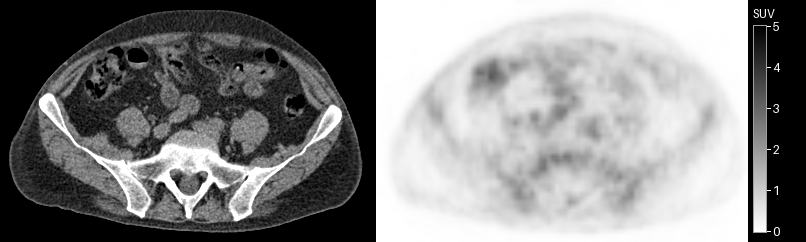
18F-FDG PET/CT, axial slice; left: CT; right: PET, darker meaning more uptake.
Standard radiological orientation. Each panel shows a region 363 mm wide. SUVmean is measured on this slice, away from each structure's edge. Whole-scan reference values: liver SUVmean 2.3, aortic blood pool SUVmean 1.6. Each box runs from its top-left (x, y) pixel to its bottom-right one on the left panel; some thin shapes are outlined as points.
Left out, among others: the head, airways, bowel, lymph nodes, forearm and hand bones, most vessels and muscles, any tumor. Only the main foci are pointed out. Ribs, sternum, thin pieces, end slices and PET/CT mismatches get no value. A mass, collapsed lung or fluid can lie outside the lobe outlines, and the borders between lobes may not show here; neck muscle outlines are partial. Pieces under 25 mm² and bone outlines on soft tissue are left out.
The slice passes through the pelvis.
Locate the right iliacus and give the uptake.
At (81, 136) to (126, 157); SUVmean 0.8.
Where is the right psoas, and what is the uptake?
At (118, 109) to (148, 140); SUVmean 1.2.
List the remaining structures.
Left iliac vein: (194, 121) to (220, 142); SUVmean 1.6, below the liver
Left iliac artery: (210, 118) to (225, 129)
Left iliacus: outline (317, 116) (319, 122) (316, 129) (297, 151) (269, 165) (257, 162) (260, 156) (268, 155) (278, 147) (300, 141); SUVmean 0.8
Left gluteus medius: outline (334, 130) (336, 142) (314, 171) (277, 199) (258, 200) (261, 190) (281, 170); SUVmean 0.7
Right gluteus medius: outline (41, 118) (45, 118) (90, 163) (114, 178) (122, 189) (122, 197) (118, 199) (106, 194) (50, 160) (41, 143); SUVmean 0.7
Right iliac artery: (167, 109) to (186, 123)
Sacrum: outline (169, 143) (208, 147) (227, 163) (248, 167) (251, 171) (243, 179) (222, 188) (210, 183) (191, 211) (186, 212) (184, 204) (162, 180) (155, 182) (148, 177) (137, 177) (127, 168) (127, 161) (151, 158); SUVmean 1.7
Right ilium: outline (49, 92) (56, 99) (63, 122) (81, 144) (104, 158) (123, 159) (126, 169) (142, 184) (149, 196) (149, 205) (142, 217) (127, 209) (126, 193) (117, 178) (96, 158) (78, 148) (41, 109) (40, 98); SUVmean 1.4
Left gluteus maximus: (260, 206) to (274, 214)
Right gluteus maximus: (90, 195) to (123, 214)
Right iliac vein: (154, 123) to (169, 138)
Left psoas: (230, 112) to (266, 146); SUVmean 1.1
Left deep back muscles: (195, 195) to (225, 222); SUVmean 0.8
Left ilium: outline (331, 104) (339, 107) (339, 122) (302, 154) (270, 175) (254, 195) (251, 212) (234, 220) (229, 203) (250, 172) (255, 167) (277, 166) (299, 152) (315, 134); SUVmean 1.5
Right deep back muscles: (152, 193) to (180, 220); SUVmean 1.0